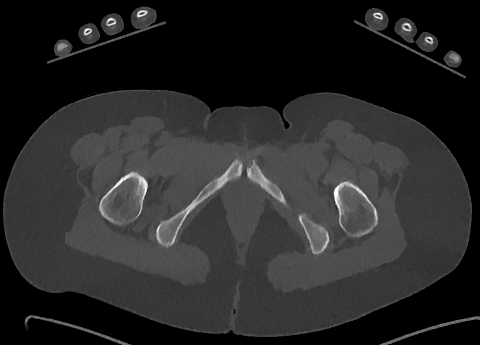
Transverse CT slice, bone window.
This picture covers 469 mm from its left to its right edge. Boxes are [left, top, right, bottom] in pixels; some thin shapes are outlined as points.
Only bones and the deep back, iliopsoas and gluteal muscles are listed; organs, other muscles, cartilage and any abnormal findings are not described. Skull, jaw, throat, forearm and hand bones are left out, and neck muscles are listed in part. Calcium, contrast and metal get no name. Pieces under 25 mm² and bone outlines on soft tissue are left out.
Pelvis.
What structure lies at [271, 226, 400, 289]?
Left gluteus maximus.
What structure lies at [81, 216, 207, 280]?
Right gluteus maximus.
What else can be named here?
Right femur: [100, 171, 148, 223]
Right iliopsoas: [131, 153, 148, 169]
Left femur: [333, 180, 378, 236]
Left iliopsoas: [332, 159, 353, 178]
Left ischium and pubic bone: outline 252,160 261,173 283,192 296,211 326,229 329,242 321,253 312,253 298,221 249,176 247,168
Right ischium and pubic bone: outline 233,160 240,161 240,173 226,180 189,212 172,245 161,245 155,234 159,223 182,211 207,183 225,174